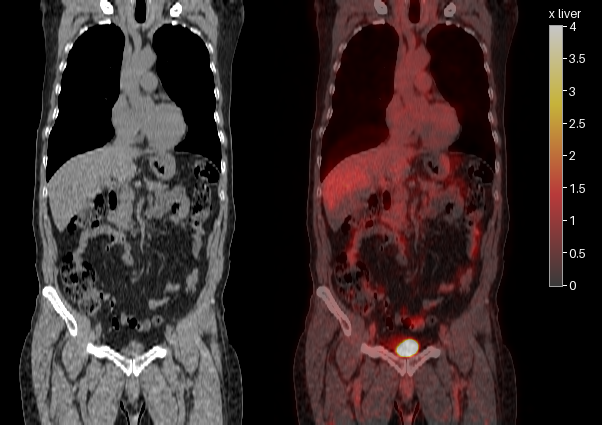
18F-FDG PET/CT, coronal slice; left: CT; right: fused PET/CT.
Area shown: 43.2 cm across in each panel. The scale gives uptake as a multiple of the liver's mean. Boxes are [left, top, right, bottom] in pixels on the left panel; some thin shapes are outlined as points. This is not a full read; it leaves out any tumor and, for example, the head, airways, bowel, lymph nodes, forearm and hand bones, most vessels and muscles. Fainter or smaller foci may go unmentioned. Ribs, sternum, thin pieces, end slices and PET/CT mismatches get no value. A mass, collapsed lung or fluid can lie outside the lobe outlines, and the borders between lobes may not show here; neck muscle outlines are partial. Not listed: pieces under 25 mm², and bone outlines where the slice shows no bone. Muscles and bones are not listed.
The plane lies in the middle of the trunk.
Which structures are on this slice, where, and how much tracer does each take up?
| Structure | Location | Uptake |
|---|---|---|
| urinary bladder | [121, 341, 143, 355] | peak above 4 times the liver's mean, the top of the scale |
| liver | [49, 147, 151, 230] | here 1.0 times the whole liver's mean |
| left lower lobe | [176, 134, 221, 168] | mean uptake 0.1 times the liver's |
| right lower lobe | [47, 112, 114, 180] | mean uptake 0.4 times the liver's |
| right middle lobe | [59, 87, 118, 121] | mean uptake 0.3 times the liver's |
| left upper lobe | [153, 25, 216, 140] | mean uptake 0.2 times the liver's |
| right upper lobe | [61, 25, 123, 90] | mean uptake 0.2 times the liver's |
| pancreas | [110, 194, 131, 227] and [146, 181, 166, 193] | mean uptake 0.8 times the liver's |
| stomach | [150, 153, 175, 180] | mean uptake 0.5 times the liver's |
| left thyroid lobe | [141, 6, 154, 27] | - |
| right thyroid lobe | [128, 9, 139, 27] | - |
| myocardium | outline 158,103 175,103 183,112 183,118 186,122 186,130 182,140 176,146 171,146 170,149 157,149 156,146 150,146 144,133 143,122 146,122 150,136 153,137 154,141 158,141 159,144 169,144 170,141 176,140 181,130 177,112 173,111 172,108 157,108 | mean uptake 0.6 times the liver's |
| right atrium | [111, 97, 142, 143] | mean uptake 0.8 times the liver's |
| left ventricle | [143, 106, 180, 143] | mean uptake 0.7 times the liver's |
| aorta | [125, 50, 156, 111] | mean uptake 0.8 times the liver's |
| left external iliac artery | [166, 325, 172, 330] | - |
| right external iliac artery | [96, 322, 100, 330] | - |
| left external iliac or femoral vein | [165, 331, 170, 343] | - |
| right external iliac or femoral vein | [95, 328, 101, 340] | - |
| inferior vena cava | [113, 134, 129, 149] | - |
| portal and splenic vein | outline 105,178 111,178 116,184 126,184 129,190 134,194 133,199 130,199 125,193 121,193 120,186 104,186 102,181 104,181 and [148, 194, 152, 202] | - |
| pulmonary artery | [140, 75, 157, 93] | mean uptake 0.9 times the liver's |